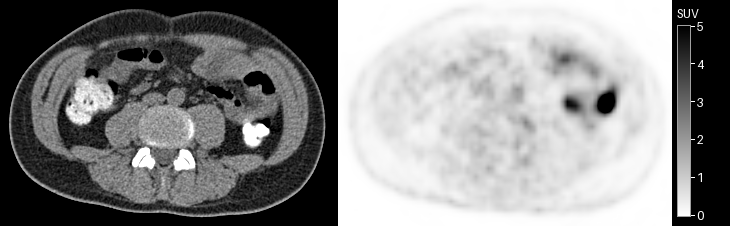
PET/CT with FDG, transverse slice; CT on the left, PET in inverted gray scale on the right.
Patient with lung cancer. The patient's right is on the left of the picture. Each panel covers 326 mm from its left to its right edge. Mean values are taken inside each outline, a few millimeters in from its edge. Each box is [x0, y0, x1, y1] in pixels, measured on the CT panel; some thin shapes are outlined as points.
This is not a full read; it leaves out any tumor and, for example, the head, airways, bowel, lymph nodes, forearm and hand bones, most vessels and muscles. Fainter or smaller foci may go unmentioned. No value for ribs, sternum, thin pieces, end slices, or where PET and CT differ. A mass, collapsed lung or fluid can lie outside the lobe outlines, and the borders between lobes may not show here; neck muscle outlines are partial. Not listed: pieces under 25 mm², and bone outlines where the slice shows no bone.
Abdominal level.
Outlined structures:
- Aorta: [167, 88, 184, 104]; mean SUV 1.6
- IVC: [145, 93, 163, 102]
- Left paraspinal muscles: [170, 162, 232, 204]; mean SUV 0.7
- Right paraspinal muscles: [91, 159, 158, 201]; mean SUV 0.7
- Left psoas muscle: [193, 105, 223, 147]; mean SUV 0.7
- Right psoas muscle: [107, 102, 141, 145]; mean SUV 0.8
- Vertebrae (parts of two levels): [133, 148, 149, 166] and [181, 150, 194, 167] and [139, 156, 154, 167] and [175, 157, 187, 169]
There is increased uptake outside the named organs at [259, 91, 276, 113] and [228, 99, 239, 108] (brightest of these: peak above the display maximum of SUV 5).